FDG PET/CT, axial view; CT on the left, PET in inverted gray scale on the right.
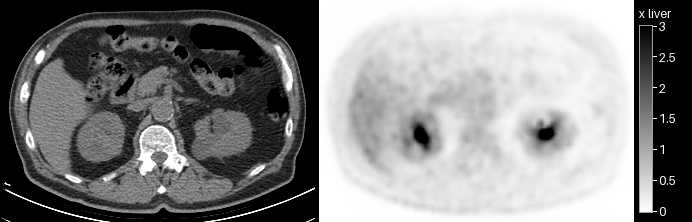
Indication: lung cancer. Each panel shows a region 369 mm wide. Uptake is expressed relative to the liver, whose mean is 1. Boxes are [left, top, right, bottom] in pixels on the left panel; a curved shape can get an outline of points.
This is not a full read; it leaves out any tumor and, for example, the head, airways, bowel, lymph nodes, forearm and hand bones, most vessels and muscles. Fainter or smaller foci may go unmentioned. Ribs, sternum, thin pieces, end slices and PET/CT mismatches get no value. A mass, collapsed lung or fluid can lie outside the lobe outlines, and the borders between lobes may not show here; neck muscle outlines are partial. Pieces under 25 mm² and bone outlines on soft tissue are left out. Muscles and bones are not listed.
The slice passes through the abdomen.
Structures:
Left adrenal gland: [183, 98, 197, 103]
Gallbladder: [63, 54, 86, 78]; mean uptake 0.5 times the liver's
Left kidney: [194, 109, 250, 156]; mean uptake 1.5 times the liver's
Right kidney: [77, 112, 124, 161]; mean uptake 1.8 times the liver's
Liver: [29, 58, 90, 172]; here 1.0 times the whole liver's mean
Pancreas: [137, 66, 167, 96]; mean uptake 0.7 times the liver's
Aorta: [151, 99, 173, 121]; mean uptake 0.8 times the liver's
Inferior vena cava: [127, 99, 145, 111]
Increased uptake in or close to the left kidney lies at [217, 124, 235, 141]; peak over 3 x liver, where the scale ends. On PET there is increased uptake at [94, 123, 111, 149], in or next to the right kidney (peak over 3 x liver, where the scale ends).